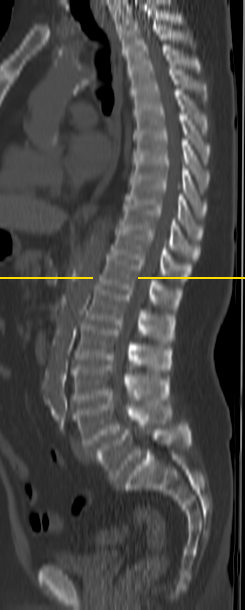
Sagittal CT along the spine; the yellow line, broken over the vertebra, marks the level of the next picture.
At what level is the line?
The line runs through the body of T12.
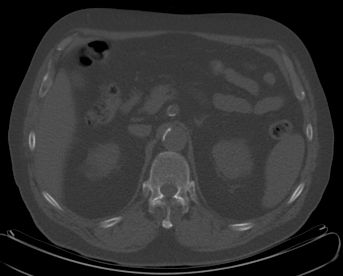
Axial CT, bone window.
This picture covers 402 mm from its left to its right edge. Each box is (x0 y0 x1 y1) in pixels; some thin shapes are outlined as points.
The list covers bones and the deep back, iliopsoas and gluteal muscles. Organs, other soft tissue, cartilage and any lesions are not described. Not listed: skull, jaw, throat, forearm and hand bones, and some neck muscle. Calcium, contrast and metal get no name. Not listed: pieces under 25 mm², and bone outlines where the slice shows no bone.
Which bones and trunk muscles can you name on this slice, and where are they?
The part of T11 is at (163 216 171 227) and (155 201 161 204). The T12 vertebra is at (148 152 188 212). Left rib 9 at (307 124 312 140). Left rib 10: (289 183 303 203). Left rib 11: (229 223 253 230). Left rib 12 at (189 186 194 196). The right rib 8 is at (39 78 50 94). Right rib 9 at (29 131 34 149). Right rib 10 at (42 192 60 209). Right rib 11 at (100 217 121 227). The right rib 12 is at (144 184 147 190). Left paraspinal muscles at (174 211 227 247). Right paraspinal muscles: (99 211 160 247).